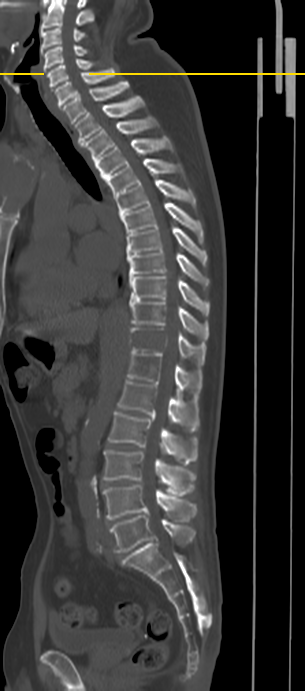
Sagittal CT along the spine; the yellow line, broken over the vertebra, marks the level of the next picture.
Level: C5.
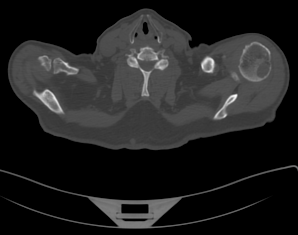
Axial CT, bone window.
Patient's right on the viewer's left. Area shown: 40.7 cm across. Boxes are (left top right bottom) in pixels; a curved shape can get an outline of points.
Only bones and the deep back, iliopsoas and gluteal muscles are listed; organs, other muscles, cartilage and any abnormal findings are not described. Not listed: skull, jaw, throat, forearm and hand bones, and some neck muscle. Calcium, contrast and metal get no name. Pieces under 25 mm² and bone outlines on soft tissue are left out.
On this slice:
C5: (126 46 167 60) and (154 61 167 70) and (127 60 137 67)
Part of C6: outline 130,57 133,57 134,58 135,58 135,59 137,62 137,64 138,65 138,66 139,67 140,67 142,69 142,70 143,71 144,71 145,72 149,72 150,71 151,71 148,76 148,79 147,80 147,90 148,91 148,95 141,95 141,94 142,93 142,88 143,87 143,83 144,82 144,77 143,76 143,74 142,73 142,72 140,70 140,68 138,66 138,65 135,62 134,62 132,60 128,60 128,58 129,58 and (160 60 167 64)
Left clavicle: (201 56 216 73)
Right clavicle: (52 58 78 74)
Left humerus: (238 42 270 81)
Left scapula: outline 231,94 236,94 237,96 228,106 226,115 222,118 214,119 215,114 and (226 69 240 81)
Right scapula: outline 42,55 51,60 52,68 35,77 33,83 38,90 46,88 54,94 63,115 53,111 33,93 31,83 33,68 37,58
Left paraspinal muscles (part): (152 78 163 98)
Right paraspinal muscles (part): (125 83 136 95)